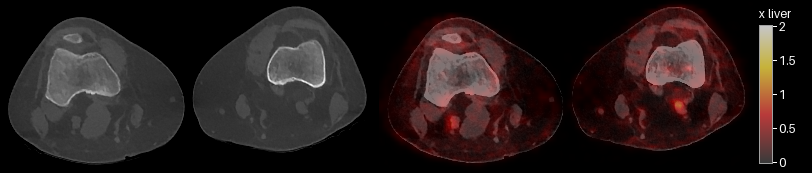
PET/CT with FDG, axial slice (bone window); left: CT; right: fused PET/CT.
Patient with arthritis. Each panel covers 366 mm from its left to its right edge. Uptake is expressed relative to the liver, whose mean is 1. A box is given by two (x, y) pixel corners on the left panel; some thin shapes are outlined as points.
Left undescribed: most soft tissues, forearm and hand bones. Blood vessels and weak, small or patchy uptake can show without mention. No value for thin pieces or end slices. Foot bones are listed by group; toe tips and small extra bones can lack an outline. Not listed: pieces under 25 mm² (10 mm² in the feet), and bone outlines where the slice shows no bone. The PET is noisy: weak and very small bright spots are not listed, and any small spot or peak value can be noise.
Level of the knees.
Left femur (266, 38)-(326, 88): mean uptake 0.2 times the liver's. Right femur (45, 47)-(120, 106): mean uptake 0.1 times the liver's. Right patella: (61, 32)-(82, 43).